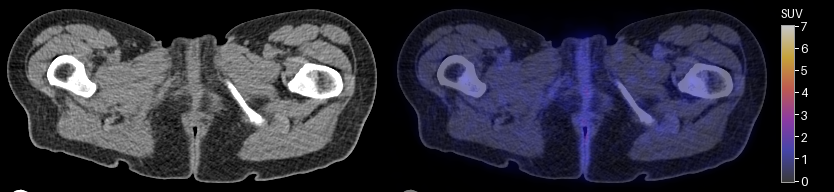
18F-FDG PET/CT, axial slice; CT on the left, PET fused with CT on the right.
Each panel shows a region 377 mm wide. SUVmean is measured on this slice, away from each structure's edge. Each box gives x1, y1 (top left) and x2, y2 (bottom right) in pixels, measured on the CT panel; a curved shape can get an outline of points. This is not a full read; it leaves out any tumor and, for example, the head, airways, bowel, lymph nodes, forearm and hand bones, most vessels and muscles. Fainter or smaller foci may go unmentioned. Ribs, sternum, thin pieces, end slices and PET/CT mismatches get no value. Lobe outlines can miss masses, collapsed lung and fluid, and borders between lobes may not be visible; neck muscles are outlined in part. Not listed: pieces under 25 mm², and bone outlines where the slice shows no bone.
The slice passes through the pelvis.
On this slice:
Left gluteus maximus: x1=242 y1=106 x2=338 y2=159; SUVmean about 0.5
Right gluteus maximus: x1=59 y1=102 x2=152 y2=153; SUVmean about 0.6
Left iliopsoas: x1=286 y1=57 x2=301 y2=70
Left inferior pubic (ischiopubic) ramus and ischium: outline 228,82 232,83 247,107 261,117 259,124 251,121 250,117 246,115 246,112 226,84
Left femur: x1=288 y1=63 x2=342 y2=99; SUVmean about 0.8
Right femur: x1=47 y1=55 x2=95 y2=96; SUVmean about 0.7